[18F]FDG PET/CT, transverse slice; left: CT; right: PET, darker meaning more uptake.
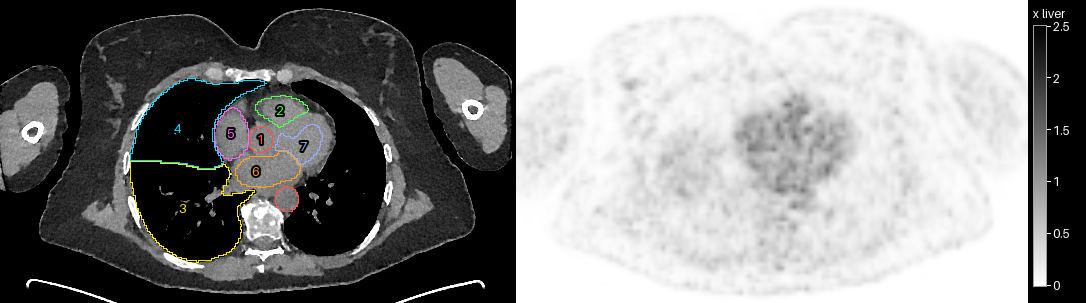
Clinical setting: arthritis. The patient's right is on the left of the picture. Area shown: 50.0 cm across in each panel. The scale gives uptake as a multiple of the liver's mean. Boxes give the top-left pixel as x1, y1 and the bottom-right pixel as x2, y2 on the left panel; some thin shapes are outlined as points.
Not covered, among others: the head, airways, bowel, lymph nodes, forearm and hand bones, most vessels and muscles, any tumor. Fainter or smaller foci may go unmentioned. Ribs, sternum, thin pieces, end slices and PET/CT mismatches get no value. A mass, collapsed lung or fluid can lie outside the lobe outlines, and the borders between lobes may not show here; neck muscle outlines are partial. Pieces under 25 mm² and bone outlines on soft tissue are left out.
Chest.
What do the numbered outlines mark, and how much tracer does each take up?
1: aorta, mean uptake 0.8 times the liver's
2: right ventricle, mean uptake 0.8 times the liver's
3: right lower lobe, mean uptake 0.3 times the liver's
4: right middle lobe, mean uptake 0.2 times the liver's
5: right atrium, mean uptake 0.8 times the liver's
6: left atrium, mean uptake 0.8 times the liver's
7: left ventricle, mean uptake 0.8 times the liver's
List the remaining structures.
Left lower lobe: x1=285 y1=140 x2=386 y2=255; mean uptake 0.2 times the liver's
Left upper lobe: outline 302,80 314,80 334,87 358,104 372,121 377,139 368,140 328,165 339,143 338,123 332,112 318,100 293,90 292,84; mean uptake 0.2 times the liver's
Myocardium: outline 308,111 327,115 336,131 330,157 314,170 304,170 301,165 320,150 323,141 320,127 314,123 306,124 293,137 280,130; mean uptake 0.8 times the liver's
Left deep back muscles: x1=268 y1=256 x2=313 y2=272; mean uptake 0.3 times the liver's
Right deep back muscles: x1=217 y1=256 x2=257 y2=275; mean uptake 0.2 times the liver's
Left humerus: x1=462 y1=98 x2=484 y2=119; mean uptake 0.2 times the liver's
Right humerus: x1=21 y1=121 x2=43 y2=142; mean uptake 0.2 times the liver's
Sternum: x1=233 y1=70 x2=270 y2=80
Vertebrae (parts of two levels): x1=241 y1=200 x2=283 y2=240 and x1=245 y1=249 x2=283 y2=260 and x1=258 y1=266 x2=263 y2=271
Right ribs: x1=132 y1=104 x2=148 y2=129 and x1=123 y1=151 x2=130 y2=174 and x1=127 y1=196 x2=139 y2=226 and x1=163 y1=252 x2=202 y2=267
Left ribs: x1=363 y1=105 x2=377 y2=124 and x1=383 y1=144 x2=391 y2=161 and x1=385 y1=181 x2=391 y2=203 and x1=352 y1=221 x2=379 y2=254